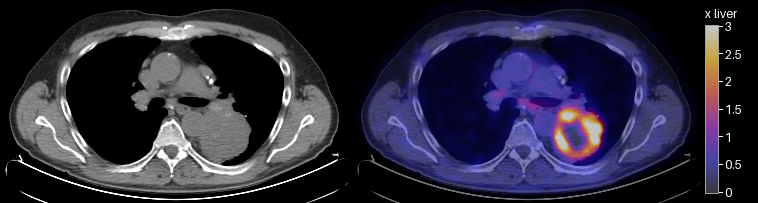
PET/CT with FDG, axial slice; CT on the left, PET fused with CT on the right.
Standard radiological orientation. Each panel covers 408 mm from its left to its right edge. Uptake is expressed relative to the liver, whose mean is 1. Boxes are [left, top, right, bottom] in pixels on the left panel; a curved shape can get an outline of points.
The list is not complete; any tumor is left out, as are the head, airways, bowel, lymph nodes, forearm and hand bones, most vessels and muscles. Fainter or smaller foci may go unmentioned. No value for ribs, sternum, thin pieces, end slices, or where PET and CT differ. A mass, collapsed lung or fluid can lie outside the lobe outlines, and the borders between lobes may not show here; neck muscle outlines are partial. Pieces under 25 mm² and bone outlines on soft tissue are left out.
The slice passes through the chest.
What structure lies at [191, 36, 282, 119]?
Left upper lobe, mean uptake 0.2 times the liver's.
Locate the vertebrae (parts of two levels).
At [156, 120, 186, 147] and [176, 148, 185, 157] and [158, 150, 167, 157] and [163, 154, 186, 171].
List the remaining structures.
Right lower lobe: [86, 108, 166, 163]; mean uptake 0.3 times the liver's
Right ribs: [79, 44, 94, 55] and [61, 67, 69, 83] and [62, 100, 71, 121] and [72, 132, 87, 154] and outline 155,144 157,146 156,152 138,170 121,170 124,166 128,166 144,158
Left lower lobe: outline 251,114 263,114 272,118 266,138 246,160 234,165 224,165 224,159 237,156 247,147 252,130 247,117
Left ribs: [255, 45, 272, 55] and [280, 61, 289, 75] and [282, 88, 289, 106] and [269, 119, 282, 142] and outline 188,143 197,155 210,163 226,167 242,166 246,169 233,174 206,170 186,150
Pulmonary artery: [175, 68, 212, 99] and [213, 104, 218, 108]; mean uptake 0.6 times the liver's
Aorta: [151, 53, 180, 80] and [182, 111, 209, 135]; mean uptake 0.6 times the liver's
Right scapula: outline 38,117 44,117 53,127 58,141 81,155 84,161 71,151 63,148 57,142 53,131 48,126 36,122
Right deep back muscles: [142, 162, 167, 179]; mean uptake 0.4 times the liver's
Left deep back muscles: [176, 161, 204, 180]; mean uptake 0.4 times the liver's
Sternum: [161, 26, 190, 39]
Right upper lobe: [67, 36, 158, 138]; mean uptake 0.2 times the liver's
Left scapula: outline 307,115 311,116 313,120 299,130 291,144 274,153 268,160 270,154 274,150 284,147 293,139 302,119
An area of increased uptake lies in the chest, left of the midline, next to the left lower lobe and the aorta, covering [202, 108, 251, 158]; peak above 3 times the liver's mean, the top of the scale.